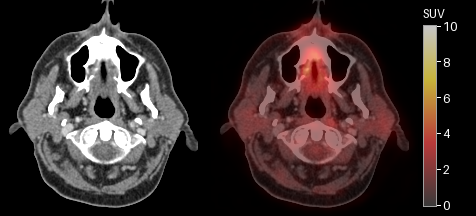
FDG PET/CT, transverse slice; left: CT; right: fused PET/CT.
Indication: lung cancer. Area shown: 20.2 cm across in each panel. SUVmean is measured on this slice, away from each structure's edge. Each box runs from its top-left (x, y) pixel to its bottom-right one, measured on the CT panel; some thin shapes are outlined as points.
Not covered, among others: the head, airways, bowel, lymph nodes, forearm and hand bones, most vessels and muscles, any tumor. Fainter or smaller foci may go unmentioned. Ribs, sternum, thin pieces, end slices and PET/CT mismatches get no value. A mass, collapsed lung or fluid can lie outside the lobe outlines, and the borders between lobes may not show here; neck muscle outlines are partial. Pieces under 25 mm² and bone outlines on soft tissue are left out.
Level of the upper cervical spine.
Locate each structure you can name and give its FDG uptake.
| Structure | Location | Uptake |
|---|---|---|
| cervical vertebrae (parts of two levels) | outline (104, 121) (125, 129) (130, 146) (135, 143) (134, 135) (142, 136) (145, 142) (130, 146) (126, 151) (115, 142) (115, 130) (103, 126) (96, 130) (94, 142) (86, 147) (86, 152) (96, 159) (95, 162) (67, 135) (76, 132) (74, 140) (79, 143) (83, 129) and (101, 129) to (111, 140) | mean SUV 1.6 |
Focal uptake at the level of the upper neck, over 4 cm in front of the spine, near the midline, at (90, 49) to (116, 89): SUV up to 4.7 here.